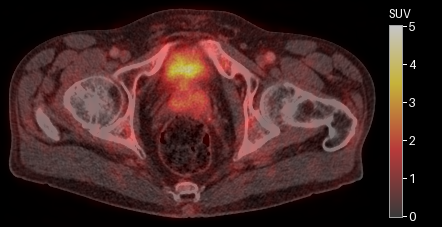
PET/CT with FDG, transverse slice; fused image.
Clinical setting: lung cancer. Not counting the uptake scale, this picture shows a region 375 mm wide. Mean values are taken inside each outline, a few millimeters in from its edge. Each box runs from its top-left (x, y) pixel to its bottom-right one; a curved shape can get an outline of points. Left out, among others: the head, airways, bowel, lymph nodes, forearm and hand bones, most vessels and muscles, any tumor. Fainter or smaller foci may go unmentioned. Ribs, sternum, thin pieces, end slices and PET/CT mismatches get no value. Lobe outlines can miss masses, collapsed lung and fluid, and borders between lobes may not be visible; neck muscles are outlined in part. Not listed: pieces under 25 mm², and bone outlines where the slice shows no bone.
Pelvic level.
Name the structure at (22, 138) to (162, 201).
Right gluteus maximus, mean SUV 0.3.
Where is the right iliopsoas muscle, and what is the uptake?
At (77, 48) to (105, 67); mean SUV 0.5.
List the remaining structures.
Right pelvic bone around the acetabulum: outline (168, 42) (175, 44) (169, 48) (159, 69) (143, 77) (135, 88) (132, 124) (133, 135) (141, 148) (139, 154) (124, 144) (91, 134) (86, 127) (112, 121) (128, 100) (125, 88) (114, 80) (114, 73) (126, 65) (152, 58); mean SUV 0.9
Left gluteus maximus: (208, 153) to (350, 201); mean SUV 0.4
Right femur: (60, 75) to (120, 129) and (35, 107) to (57, 139); mean SUV 0.4
Right femoral artery: (109, 48) to (118, 57)
Left femoral artery: (266, 51) to (275, 61)
Bladder: (163, 52) to (214, 86); SUV up to 4.3 here
Left femoral vein: (256, 55) to (265, 64)
Left acetabulum, superior pubic ramus and ischium: outline (202, 41) (218, 42) (226, 55) (258, 79) (252, 106) (278, 125) (275, 137) (238, 160) (236, 156) (245, 135) (243, 101) (246, 81) (241, 74) (232, 78) (220, 74) (200, 49); mean SUV 1.0
Coccyx or lowest sacrum: (170, 182) to (201, 200)
Left femur: (259, 82) to (356, 151); mean SUV 0.4
Left iliopsoas muscle: (280, 58) to (324, 92); mean SUV 0.5
Right femoral vein: (119, 50) to (130, 61)
Right gluteus medius: (17, 91) to (42, 134); mean SUV 0.6
Increased uptake in or close to the bladder lies at (180, 67) to (191, 72); SUV up to 4.3 here.